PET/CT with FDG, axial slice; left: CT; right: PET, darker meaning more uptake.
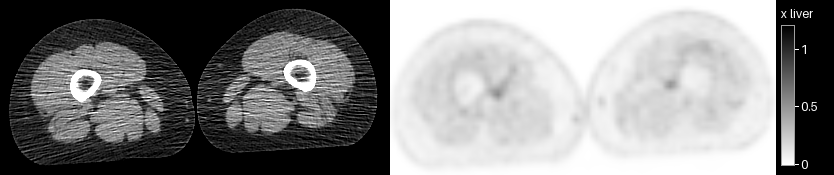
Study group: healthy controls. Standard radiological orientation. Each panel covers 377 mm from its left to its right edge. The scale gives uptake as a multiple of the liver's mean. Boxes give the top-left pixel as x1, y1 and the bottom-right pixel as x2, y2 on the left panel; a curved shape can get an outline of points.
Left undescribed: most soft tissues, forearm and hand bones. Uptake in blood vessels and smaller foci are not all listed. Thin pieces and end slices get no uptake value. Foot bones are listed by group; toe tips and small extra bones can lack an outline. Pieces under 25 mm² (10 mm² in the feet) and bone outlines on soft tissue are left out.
Thigh level.
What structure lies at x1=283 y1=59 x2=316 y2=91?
Left femur, mean uptake 0.1 times the liver's.
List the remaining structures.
Right femur: x1=70 y1=69 x2=101 y2=102; mean uptake 0.1 times the liver's